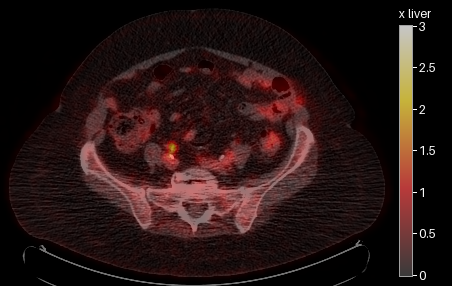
PET/CT with FDG, axial view; PET fused with CT.
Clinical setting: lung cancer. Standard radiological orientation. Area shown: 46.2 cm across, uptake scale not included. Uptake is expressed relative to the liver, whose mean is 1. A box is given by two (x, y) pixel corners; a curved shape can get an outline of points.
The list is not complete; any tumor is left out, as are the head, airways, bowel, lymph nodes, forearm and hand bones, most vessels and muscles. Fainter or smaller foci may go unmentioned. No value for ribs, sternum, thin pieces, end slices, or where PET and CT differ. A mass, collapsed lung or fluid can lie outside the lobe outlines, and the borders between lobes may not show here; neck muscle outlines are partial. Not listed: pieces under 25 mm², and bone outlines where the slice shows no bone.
Pelvis.
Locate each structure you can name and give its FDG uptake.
Outlined structures:
- Left iliac artery: (219, 155)-(229, 163)
- Right iliac artery: (163, 154)-(171, 161)
- Left iliac vein: (201, 159)-(225, 173)
- Right iliac vein: (165, 159)-(176, 169)
- Left paraspinal muscles: (200, 222)-(229, 237); about 0.3 x liver
- Right paraspinal muscles: (155, 216)-(188, 237); about 0.4 x liver
- Left gluteus medius: outline (313, 154) (315, 170) (311, 180) (279, 205) (263, 211) (261, 205) (266, 196); about 0.2 x liver
- Right gluteus medius: outline (86, 178) (98, 180) (118, 192) (125, 200) (128, 210) (120, 209) (89, 189) (84, 181); about 0.3 x liver
- Left psoas muscle: (228, 145)-(249, 166); about 0.5 x liver
- Left iliacus muscle: outline (291, 148) (289, 159) (281, 171) (260, 183) (252, 182) (253, 179) (274, 168)
- Right psoas muscle: (144, 144)-(164, 166); about 0.4 x liver
- Left iliac bone: outline (298, 125) (305, 127) (312, 136) (304, 160) (263, 195) (249, 228) (241, 232) (235, 220) (244, 200) (245, 189) (263, 185) (284, 170) (294, 150); about 0.6 x liver
- Right iliac bone: outline (87, 142) (93, 144) (96, 156) (107, 172) (126, 185) (143, 189) (150, 210) (150, 223) (146, 228) (140, 225) (122, 194) (83, 170) (80, 153); about 0.5 x liver
- Sacrum: (147, 181)-(244, 231); about 0.6 x liver
- Vertebra: (177, 169)-(210, 179)